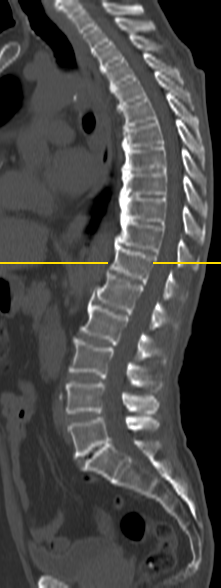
Sagittal CT along the spine; the yellow line, broken over the vertebra, marks the level of the next picture.
The line crosses the T12 vertebral body.
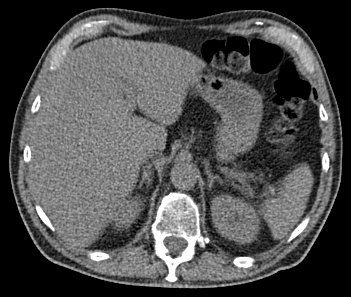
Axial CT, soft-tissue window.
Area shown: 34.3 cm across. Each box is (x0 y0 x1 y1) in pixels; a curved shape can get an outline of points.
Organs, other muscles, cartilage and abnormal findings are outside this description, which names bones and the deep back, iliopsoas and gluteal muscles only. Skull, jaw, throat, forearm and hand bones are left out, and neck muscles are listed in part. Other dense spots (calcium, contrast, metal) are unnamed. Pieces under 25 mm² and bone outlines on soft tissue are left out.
The part of T11 is at (158 254 190 280). T12 vertebra: (152 192 200 254). The left 8th rib is at (320 104 326 118). Left 9th rib at (323 153 328 169). Left 10th rib at (289 218 308 240). The left 11th rib is at (234 258 253 266). Left 12th rib: (199 237 204 244). Right 8th rib: (32 95 39 111). The right 9th rib is at (24 146 29 160). The right 10th rib is at (37 206 52 229). Right 11th rib at (89 253 106 258). The left deep back muscles are at (180 258 234 278). The right deep back muscles are at (109 250 165 275).